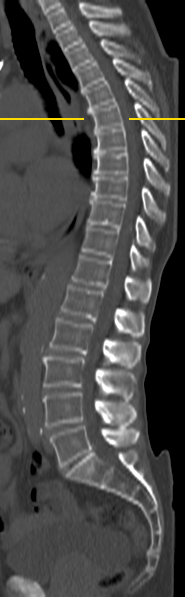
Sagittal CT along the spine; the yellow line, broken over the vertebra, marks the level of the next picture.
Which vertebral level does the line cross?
Level: T6.
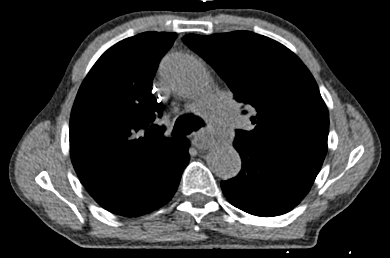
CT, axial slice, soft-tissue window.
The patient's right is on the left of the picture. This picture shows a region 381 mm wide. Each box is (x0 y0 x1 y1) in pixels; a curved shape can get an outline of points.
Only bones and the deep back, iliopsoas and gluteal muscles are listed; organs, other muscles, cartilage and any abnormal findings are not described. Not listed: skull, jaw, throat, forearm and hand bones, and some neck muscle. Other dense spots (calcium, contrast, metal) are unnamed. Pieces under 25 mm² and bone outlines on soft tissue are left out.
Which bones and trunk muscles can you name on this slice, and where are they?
T6 vertebra: (182 162 217 195) and (178 204 218 221). Part of T7: (205 202 217 206). Left 3rd rib: (255 27 295 52). Left 4th rib at (321 87 332 108). Left 5th rib at (328 132 337 149). Left 6th rib: (315 167 327 188). Left 7th rib at outline 218,192 235,208 262,218 286,215 299,207 304,208 286,225 244,223 230,215 218,202. Right 3rd rib: (85 30 132 74). Right 4th rib: (62 124 69 154). Right 5th rib: (68 173 81 197). Right 6th rib at (91 207 121 226). The sternum is at (173 20 211 32). The left scapula is at (324 146 363 188). The right scapula is at outline 43,171 47,173 53,188 75,206 82,222 64,200 36,181 36,177. Left deep back muscles at (204 215 235 232). The right deep back muscles are at (159 213 192 232).